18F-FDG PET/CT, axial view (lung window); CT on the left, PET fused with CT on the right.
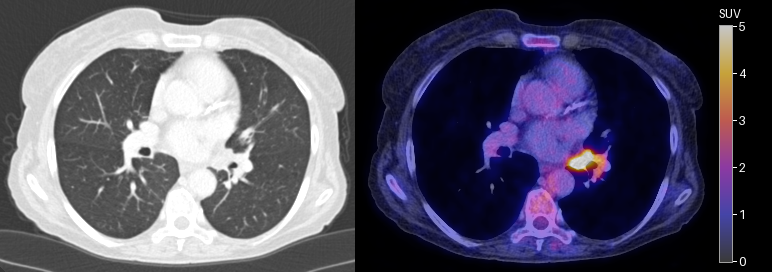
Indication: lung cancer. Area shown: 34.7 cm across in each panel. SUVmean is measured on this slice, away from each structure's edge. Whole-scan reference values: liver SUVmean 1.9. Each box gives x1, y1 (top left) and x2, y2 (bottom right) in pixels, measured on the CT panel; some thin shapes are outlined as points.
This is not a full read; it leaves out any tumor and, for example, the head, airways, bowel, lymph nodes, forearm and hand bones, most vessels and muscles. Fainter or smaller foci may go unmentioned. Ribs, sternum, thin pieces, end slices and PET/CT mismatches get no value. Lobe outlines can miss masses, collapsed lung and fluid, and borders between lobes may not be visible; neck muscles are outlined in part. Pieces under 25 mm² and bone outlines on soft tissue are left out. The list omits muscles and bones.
Chest.
Lower lobe of the left lung, x1=201 y1=149 x2=310 y2=238, mean SUV 0.3, well below the liver. Lower lobe of the right lung, x1=55 y1=142 x2=179 y2=238, mean SUV 0.3, well below the liver. Middle lobe of the right lung x1=53 y1=79 x2=153 y2=148: mean SUV 0.3, well below the liver. Upper lobe of the left lung x1=217 y1=49 x2=310 y2=158: mean SUV 0.3, well below the liver. The upper lobe of the right lung is at x1=72 y1=48 x2=182 y2=91, mean SUV 0.2, well below the liver. The left atrium is at x1=167 y1=120 x2=213 y2=154, mean SUV 1.2, below the liver. Right atrium at x1=154 y1=82 x2=162 y2=101. The aorta is at x1=163 y1=80 x2=197 y2=113 and x1=189 y1=169 x2=216 y2=196, mean SUV 1.5, below the liver. The right ventricular outflow tract where it becomes the main pulmonary artery is at x1=189 y1=59 x2=226 y2=99, mean SUV 1.2, below the liver. Pulmonary artery at x1=135 y1=135 x2=154 y2=145 and x1=241 y1=160 x2=251 y2=170.
Focal uptake in the chest, left of the midline, next to the upper lobe of the left lung, at x1=207 y1=148 x2=244 y2=171: peak above the display maximum of SUV 5.